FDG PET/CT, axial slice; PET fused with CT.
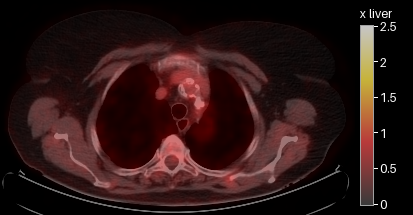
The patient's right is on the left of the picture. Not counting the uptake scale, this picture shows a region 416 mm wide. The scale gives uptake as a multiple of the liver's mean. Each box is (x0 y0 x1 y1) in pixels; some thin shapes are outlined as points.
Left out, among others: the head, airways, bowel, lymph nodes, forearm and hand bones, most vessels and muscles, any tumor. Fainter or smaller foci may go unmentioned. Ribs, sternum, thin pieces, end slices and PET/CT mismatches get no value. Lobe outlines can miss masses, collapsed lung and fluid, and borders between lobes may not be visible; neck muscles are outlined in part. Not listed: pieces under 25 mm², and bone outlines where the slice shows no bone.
Thoracic level.
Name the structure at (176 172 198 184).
Left deep back muscles.
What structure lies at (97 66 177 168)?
Right upper lobe, mean uptake 0.2 times the liver's.
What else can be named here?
Left scapula: outline 284,136 294,136 296,140 289,141 283,146 274,168 274,180 269,180 271,176 269,171 232,177 239,172 254,171 268,164 274,158
Right deep back muscles: (142 172 167 185); mean uptake 0.4 times the liver's
Right scapula: outline 56,133 67,134 72,155 98,179 107,181 109,184 95,184 92,174 70,156 67,141 64,138 56,138
Sternum: (159 56 200 73)
Vertebrae (parts of two levels): (162 135 185 152) and outline 162,152 167,154 163,163 169,170 155,170 146,176 144,174 145,171 160,160 and (174 154 197 175)
Left ribs: (244 89 257 118) and (244 139 256 158) and outline 188,149 189,157 202,168 228,172 218,176 198,171 186,160 185,156
Right ribs: (102 65 125 99) and (92 129 100 156) and outline 158,150 159,156 157,159 143,171 134,174 120,174 117,172 121,168 130,169 142,167 152,159
Left upper lobe: (187 71 252 169); mean uptake 0.2 times the liver's